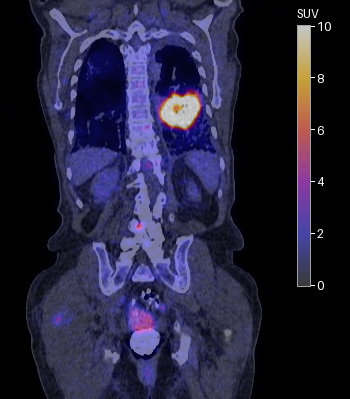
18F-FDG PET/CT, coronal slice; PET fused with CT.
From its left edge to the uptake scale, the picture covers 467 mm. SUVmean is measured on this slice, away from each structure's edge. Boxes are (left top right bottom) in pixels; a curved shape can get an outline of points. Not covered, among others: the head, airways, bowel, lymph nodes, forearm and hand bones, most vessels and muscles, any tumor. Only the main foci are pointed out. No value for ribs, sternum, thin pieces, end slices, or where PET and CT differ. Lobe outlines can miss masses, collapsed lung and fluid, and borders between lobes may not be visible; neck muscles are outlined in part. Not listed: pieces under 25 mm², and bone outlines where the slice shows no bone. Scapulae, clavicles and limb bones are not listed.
The plane lies in the back part of the trunk.
On this slice:
Left kidney: (188 182 200 199)
Right kidney: (90 167 118 199); SUVmean about 1.8, similar to the liver
Liver: (70 148 115 184); SUVmean about 1.6
Left lower lobe: (156 49 196 93) and (176 142 187 153) and (192 142 199 149) and (171 140 176 147) and (163 131 166 138); SUVmean about 0.7, below the liver
Right lower lobe: (75 56 124 149) and (119 124 124 153); SUVmean about 0.8, below the liver
Left upper lobe: outline 165,45 182,47 187,51 197,71 198,81 191,71 186,68 180,54 175,51 165,50 163,48
Right upper lobe: (78 39 120 87); SUVmean about 1.3, below the liver
Spleen: (184 152 218 192); SUVmean about 1.7, similar to the liver
Aorta: (150 62 160 81)
Left deep back muscles: (139 4 157 27); SUVmean about 1.0
Right deep back muscles: (107 202 130 243) and (112 6 132 29); SUVmean about 0.8
Left gluteus maximus: (207 270 249 336) and (200 354 237 398); SUVmean about 0.5
Right gluteus maximus: (42 268 107 398); SUVmean about 0.6
Left gluteus medius: (189 240 216 302); SUVmean about 0.7
Right gluteus medius: (78 244 97 293); SUVmean about 0.7
Left psoas: (168 180 176 209)
Left hip bone: (174 234 191 291) and (172 320 190 364); SUVmean about 1.6
Right hip bone: (92 242 112 295) and (105 348 118 362); SUVmean about 1.6
Sacrum: (151 257 176 289) and (111 259 131 291) and (132 264 153 280); SUVmean about 1.7
Vertebrae (parts of 16 levels): (134 6 136 14) and (128 21 143 33) and (137 28 155 40) and (116 30 131 40) and (125 47 146 61) and (127 64 146 78) and (126 77 147 91) and (127 92 149 106) and (127 107 153 123) and (130 122 154 139) and (130 137 157 156) and (149 155 160 171) and (133 159 138 169) and (127 172 144 186) and (156 172 163 183) and (135 187 148 218) and (154 193 165 214) and (133 202 138 213) and (156 206 161 216) and (134 212 157 237) and (169 214 173 220) and (128 219 134 229) and outline 158,223 162,237 157,238 154,248 144,246 141,241 140,243 136,241 132,246 123,248 125,246 123,240 125,238 133,238 142,230 144,230 149,241 153,242 158,231 and (120 238 124 250) and outline 158,238 163,238 161,240 159,250 155,253 154,256 150,256 149,254 147,254 147,251 142,245 144,247 147,247 148,249 154,249 and (125 245 138 258); SUVmean about 2.0
Right ribs: outline 104,30 113,30 115,34 114,38 111,36 99,36 98,38 93,38 91,42 80,51 80,47 85,39 88,37 96,37 and (120 45 125 55) and (74 60 80 70) and (71 75 77 85) and (71 90 75 100) and (71 107 74 119) and (68 131 72 143) and (126 140 129 147) and (67 167 70 179) and (128 167 132 173) and (76 199 81 207)
Left ribs: (155 30 167 36) and (181 32 193 44) and (146 43 149 51) and (192 51 200 61) and (198 67 204 78) and (203 84 206 95) and (205 105 210 117) and (211 127 216 138) and (219 157 223 168) and (219 189 220 196)
An area of increased uptake lies in the chest, left of the midline, covering (156 88 202 130); peak over SUV 10, where the scale ends.
There is increased uptake at (134 315 152 331) (peak SUV 5.0 in this picture).